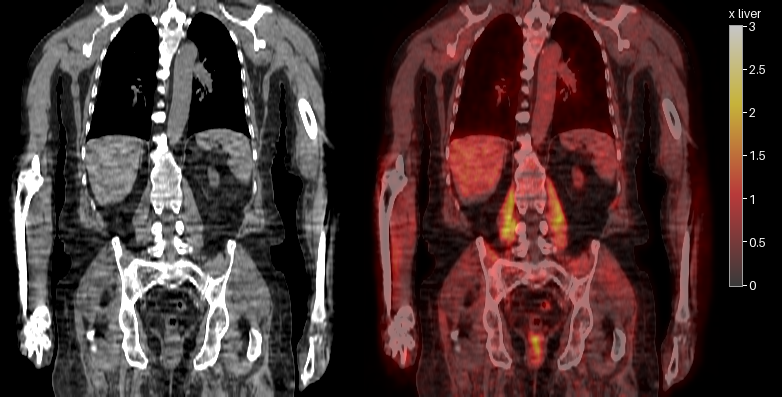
FDG PET/CT, coronal slice; CT on the left, PET fused with CT on the right.
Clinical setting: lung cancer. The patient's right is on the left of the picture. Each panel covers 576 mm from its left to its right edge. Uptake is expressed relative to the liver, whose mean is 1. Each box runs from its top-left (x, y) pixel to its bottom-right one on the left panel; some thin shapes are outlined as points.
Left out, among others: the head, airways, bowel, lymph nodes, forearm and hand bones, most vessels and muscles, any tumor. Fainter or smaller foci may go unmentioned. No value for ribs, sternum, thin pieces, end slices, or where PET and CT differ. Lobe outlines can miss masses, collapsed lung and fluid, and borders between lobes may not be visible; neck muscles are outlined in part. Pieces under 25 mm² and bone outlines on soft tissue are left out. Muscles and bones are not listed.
The plane lies in the back part of the trunk.
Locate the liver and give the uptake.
At (86, 138) to (140, 205); here 1.1 times the whole liver's mean.
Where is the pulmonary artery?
At (193, 66) to (205, 74) and (209, 78) to (211, 83).
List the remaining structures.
Left upper lobe: (188, 13) to (240, 90); mean uptake 0.3 times the liver's
Aorta: (167, 44) to (197, 140); mean uptake 0.8 times the liver's
Right lower lobe: (86, 63) to (157, 140); mean uptake 0.4 times the liver's
Left lower lobe: (188, 81) to (249, 137); mean uptake 0.4 times the liver's
Spleen: (195, 128) to (251, 183); mean uptake 0.7 times the liver's
Right upper lobe: (102, 16) to (158, 80); mean uptake 0.3 times the liver's
Right adrenal gland: (141, 150) to (141, 162)
Left kidney: (208, 166) to (219, 187)
There is a focus of increased uptake in the right psoas (peak uptake 2.2 times the liver's mean), at (141, 216) to (145, 233). There is a focus of increased uptake in the left psoas (peak uptake 2.1 times the liver's mean), at (192, 216) to (197, 221). There is a focus of increased uptake in the right psoas (peak uptake 2.0 times the liver's mean), at (146, 200) to (147, 205).